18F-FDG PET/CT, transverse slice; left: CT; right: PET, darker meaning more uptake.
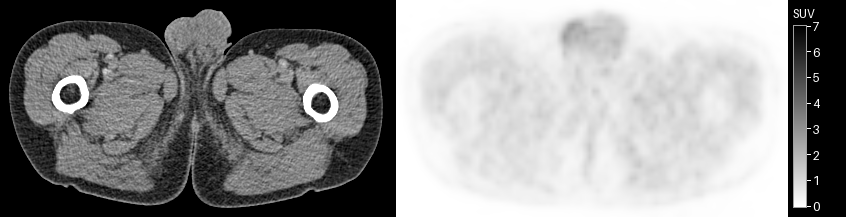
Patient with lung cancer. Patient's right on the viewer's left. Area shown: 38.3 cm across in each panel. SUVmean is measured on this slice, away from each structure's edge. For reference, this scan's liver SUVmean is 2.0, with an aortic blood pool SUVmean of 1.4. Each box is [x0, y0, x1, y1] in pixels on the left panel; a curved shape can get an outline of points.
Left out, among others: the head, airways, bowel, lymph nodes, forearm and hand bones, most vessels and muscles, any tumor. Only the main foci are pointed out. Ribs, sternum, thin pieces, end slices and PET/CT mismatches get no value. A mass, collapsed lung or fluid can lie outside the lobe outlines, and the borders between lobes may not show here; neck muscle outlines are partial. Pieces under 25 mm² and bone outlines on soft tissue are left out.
Upper thighs.
Outlined structures:
- Left gluteus maximus: [232, 133, 328, 190]; mean SUV 0.9
- Right gluteus maximus: [58, 130, 140, 186]; mean SUV 0.7
- Left femur: [303, 83, 338, 122]; mean SUV 0.5
- Right femur: [52, 75, 88, 113]; mean SUV 0.6